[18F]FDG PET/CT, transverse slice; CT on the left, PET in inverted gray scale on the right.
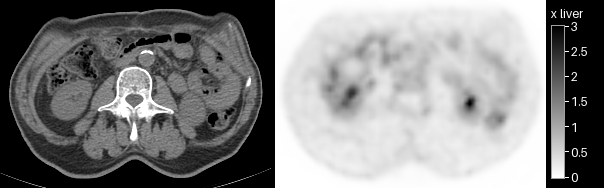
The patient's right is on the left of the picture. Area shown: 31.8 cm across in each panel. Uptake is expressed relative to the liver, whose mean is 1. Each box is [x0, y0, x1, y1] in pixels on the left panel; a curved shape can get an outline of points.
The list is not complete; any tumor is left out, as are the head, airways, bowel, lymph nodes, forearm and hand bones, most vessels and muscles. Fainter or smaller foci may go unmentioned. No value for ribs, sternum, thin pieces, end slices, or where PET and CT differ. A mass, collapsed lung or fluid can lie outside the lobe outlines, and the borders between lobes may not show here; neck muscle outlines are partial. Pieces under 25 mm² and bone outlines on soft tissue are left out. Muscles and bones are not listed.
Abdomen.
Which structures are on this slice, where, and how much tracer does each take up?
The left kidney is at [180, 94, 204, 124], mean uptake 1.5 times the liver's. Right kidney, [50, 80, 92, 119], mean uptake 1.4 times the liver's. The aorta is at [139, 50, 154, 65]. Inferior vena cava at [117, 57, 134, 65].
Increased uptake in or close to the left kidney lies at [191, 98, 198, 108]; peak over 3 x liver, where the scale ends. On PET there is increased uptake at [73, 89, 80, 98], in or next to the right kidney (peak uptake 2.4 times the liver's mean).